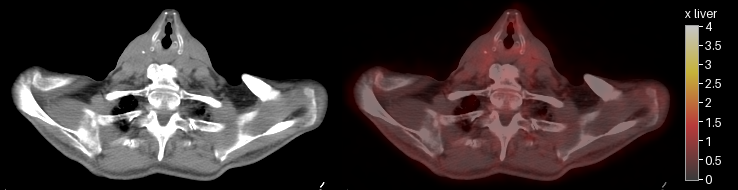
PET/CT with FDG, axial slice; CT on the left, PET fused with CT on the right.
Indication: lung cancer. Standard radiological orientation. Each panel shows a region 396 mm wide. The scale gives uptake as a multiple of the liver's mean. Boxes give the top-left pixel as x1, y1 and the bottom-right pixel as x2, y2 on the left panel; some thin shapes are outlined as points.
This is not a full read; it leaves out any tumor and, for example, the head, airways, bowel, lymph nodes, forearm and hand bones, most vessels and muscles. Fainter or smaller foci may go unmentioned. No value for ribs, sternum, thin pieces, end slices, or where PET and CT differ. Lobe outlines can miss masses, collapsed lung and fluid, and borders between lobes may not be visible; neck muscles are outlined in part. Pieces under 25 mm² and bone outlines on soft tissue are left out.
Level of the thoracic inlet.
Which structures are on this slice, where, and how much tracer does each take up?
Right upper lobe: x1=114 y1=95 x2=136 y2=114. The left deep back muscles are at x1=166 y1=132 x2=189 y2=156, mean uptake 0.4 times the liver's. The right deep back muscles are at x1=134 y1=129 x2=157 y2=157, mean uptake 0.4 times the liver's. The left clavicle is at x1=244 y1=76 x2=280 y2=101, mean uptake 0.2 times the liver's. The right clavicle is at x1=33 y1=75 x2=65 y2=89. The left scapula is at outline 246,115 251,115 249,135 262,134 278,123 297,120 278,132 259,136 221,158 216,152 227,149 236,142 238,121 and x1=301 y1=89 x2=315 y2=115. Right scapula, outline 25,87 37,105 64,127 75,130 87,112 93,114 97,122 98,148 87,153 58,127 27,112 23,108 22,99 22,90, mean uptake 0.3 times the liver's. Vertebrae (parts of four levels), x1=149 y1=73 x2=178 y2=89 and x1=148 y1=91 x2=179 y2=108 and outline 150,112 155,114 160,127 166,126 176,113 188,121 191,127 188,131 175,129 165,141 160,159 158,138 146,126 134,123 138,117 146,116 and x1=130 y1=140 x2=138 y2=146, mean uptake 0.5 times the liver's. The right ribs are at x1=106 y1=88 x2=149 y2=99 and x1=99 y1=107 x2=148 y2=124 and x1=111 y1=134 x2=134 y2=146. The left ribs are at outline 181,90 189,94 212,98 220,104 219,106 212,106 198,99 181,97 and x1=189 y1=118 x2=221 y2=131.